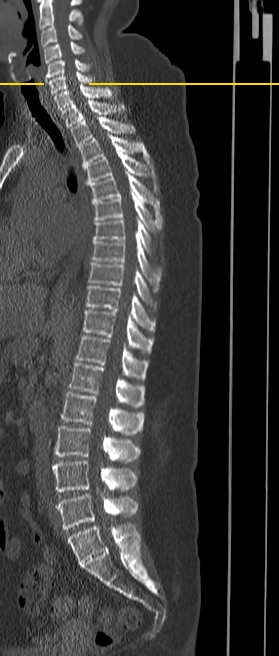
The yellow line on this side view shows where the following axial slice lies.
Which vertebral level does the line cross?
Level: C6.
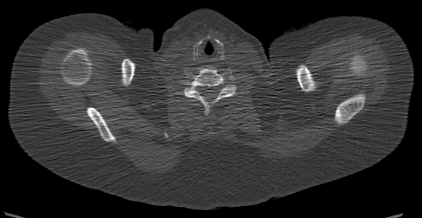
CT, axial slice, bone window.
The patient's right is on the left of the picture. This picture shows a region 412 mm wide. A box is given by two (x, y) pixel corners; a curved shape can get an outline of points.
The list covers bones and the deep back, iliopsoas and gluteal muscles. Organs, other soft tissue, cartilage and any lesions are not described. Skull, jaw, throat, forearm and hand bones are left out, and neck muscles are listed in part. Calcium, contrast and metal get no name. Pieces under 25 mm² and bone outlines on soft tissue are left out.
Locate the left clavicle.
At (296, 65)-(320, 90).
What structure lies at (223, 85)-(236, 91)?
Part of C7.
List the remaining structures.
Left paraspinal muscles (part): (219, 106)-(239, 130)
Right clavicle: (120, 59)-(134, 85)
Left humerus: (342, 49)-(369, 80)
Right scapula: (85, 107)-(115, 142) and (93, 73)-(123, 89)
Right paraspinal muscles (part): (180, 108)-(201, 128)
Left scapula: (334, 72)-(365, 125)
Right humerus: (59, 47)-(94, 88)
C6: outline (200, 68) (213, 68) (219, 74) (230, 72) (235, 78) (229, 80) (224, 74) (221, 84) (194, 87) (210, 104) (220, 91) (234, 92) (220, 97) (208, 113) (200, 99) (185, 95) (185, 89) (190, 86) (181, 81) (191, 83) (194, 79) (186, 74) (196, 75)